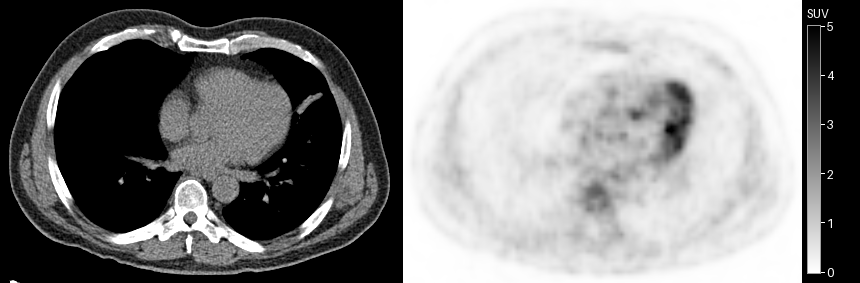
FDG PET/CT, transverse slice; left: CT; right: PET, darker meaning more uptake.
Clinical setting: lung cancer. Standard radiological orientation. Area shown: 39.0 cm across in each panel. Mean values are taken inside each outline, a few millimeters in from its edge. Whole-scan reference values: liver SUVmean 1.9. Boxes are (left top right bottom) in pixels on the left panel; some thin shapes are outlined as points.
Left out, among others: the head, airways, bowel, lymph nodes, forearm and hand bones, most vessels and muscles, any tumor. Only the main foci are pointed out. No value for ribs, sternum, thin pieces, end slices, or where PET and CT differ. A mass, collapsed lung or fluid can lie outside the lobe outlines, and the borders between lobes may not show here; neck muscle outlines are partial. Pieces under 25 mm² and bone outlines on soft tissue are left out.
Chest.
[{"structure": "left lower lobe", "location": "(223 93 341 240)", "uptake": "SUVmean 0.5, well below the liver"}, {"structure": "right lower lobe", "location": "(55 79 179 232)", "uptake": "SUVmean 0.5, well below the liver"}, {"structure": "right middle lobe", "location": "(71 41 193 140)", "uptake": "SUVmean 0.4, well below the liver"}, {"structure": "left upper lobe", "location": "outline 263,48 284,51 307,62 321,73 330,91 307,108 291,132 292,118 295,113 302,115 303,111 299,106 292,106 288,90 267,66 253,58 243,57", "uptake": "SUVmean 0.4, well below the liver"}, {"structure": "myocardium", "location": "outline 258,82 281,84 290,96 293,114 282,143 264,157 249,158 246,150 264,144 277,130 282,120 280,99 273,92 263,92 241,117 231,117 222,112 222,108 233,104", "uptake": "SUVmean 2.7, above the liver"}, {"structure": "left atrium", "location": "(174 135 245 172)", "uptake": "SUVmean 1.2, below the liver"}, {"structure": "right atrium", "location": "(158 90 190 140)", "uptake": "SUVmean 1.0, below the liver"}, {"structure": "left ventricle", "location": "(215 93 281 149)", "uptake": "SUVmean 2.1, similar to the liver"}, {"structure": "right ventricle", "location": "(192 68 259 107)", "uptake": "SUVmean 1.2, below the liver"}, {"structure": "aorta", "location": "(212 175 239 203) and (191 110 213 137)", "uptake": "SUVmean 1.3, below the liver"}, {"structure": "left deep back muscles", "location": "(194 235 233 260)", "uptake": "SUVmean 0.9"}, {"structure": "right deep back muscles", "location": "(145 233 184 255)", "uptake": "SUVmean 0.9"}, {"structure": "vertebrae (parts of two levels)", "location": "(158 181 219 241) and (186 235 191 251)", "uptake": "SUVmean 2.2"}, {"structure": "right ribs", "location": "(92 41 104 50) and (48 84 57 127) and outline 49,161 56,165 64,179 71,196 68,199 70,209 58,195 52,180 and outline 171,208 173,216 165,219 151,237 128,243 118,243 112,238 156,222"}, {"structure": "left ribs", "location": "(305 55 316 64) and (339 125 350 167) and outline 329,201 330,204 321,220 311,231 300,237 303,231 302,225 and outline 209,210 222,226 254,242 261,249 249,251 222,235 218,223 207,217"}]